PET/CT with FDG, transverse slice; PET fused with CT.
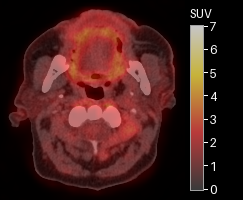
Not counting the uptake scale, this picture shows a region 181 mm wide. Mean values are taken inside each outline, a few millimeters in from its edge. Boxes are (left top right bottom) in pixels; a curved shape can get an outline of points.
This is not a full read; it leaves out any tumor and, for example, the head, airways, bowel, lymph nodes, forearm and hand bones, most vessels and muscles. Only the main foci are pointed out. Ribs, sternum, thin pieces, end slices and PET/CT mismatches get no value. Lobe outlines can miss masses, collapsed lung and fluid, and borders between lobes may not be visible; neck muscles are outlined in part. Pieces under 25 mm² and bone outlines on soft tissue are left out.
Level of the upper cervical spine.
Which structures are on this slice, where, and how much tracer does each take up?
Cervical vertebrae (parts of two levels) at (105 106 121 126) and (88 106 101 118) and (69 107 85 125).
There is a focus of increased uptake at the level of the upper neck, over 4 cm in front of the spine, near the midline (peak SUV 3.6 in this picture), at (74 27 118 44). A focus of increased uptake lies at the level of the upper neck, over 4 cm in front of the spine, at (69 50 80 78); peak SUV 3.6 in this picture. Focal uptake at the level of the upper neck, left of the midline, in front of the spine, at (106 52 124 79): peak SUV 3.6 in this picture. A focus of increased uptake lies at the level of the upper neck, near the midline, in front of the spine, at (82 75 96 80); peak SUV 3.0 in this picture.